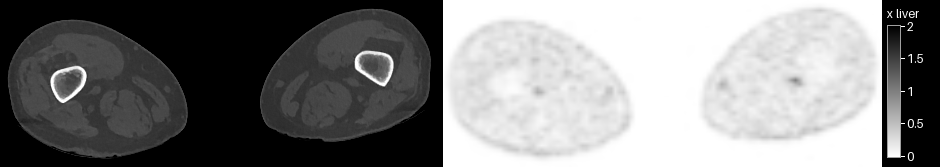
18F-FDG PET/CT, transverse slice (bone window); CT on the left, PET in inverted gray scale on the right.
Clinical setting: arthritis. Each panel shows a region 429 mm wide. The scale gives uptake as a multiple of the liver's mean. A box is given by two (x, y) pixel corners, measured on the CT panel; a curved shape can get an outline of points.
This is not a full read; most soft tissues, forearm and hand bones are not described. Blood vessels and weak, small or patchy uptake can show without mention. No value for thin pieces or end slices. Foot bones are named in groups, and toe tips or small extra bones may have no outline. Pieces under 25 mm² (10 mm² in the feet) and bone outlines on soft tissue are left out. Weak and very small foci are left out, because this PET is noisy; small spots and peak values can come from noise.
Thigh level.
[{"structure": "left femur", "location": "(354, 49)-(393, 85)", "uptake": "mean uptake 0.1 times the liver's"}, {"structure": "right femur", "location": "(50, 65)-(86, 102)", "uptake": "mean uptake 0.1 times the liver's"}]